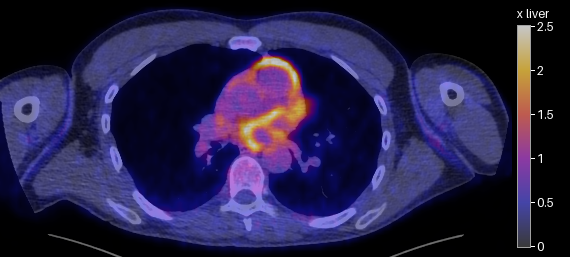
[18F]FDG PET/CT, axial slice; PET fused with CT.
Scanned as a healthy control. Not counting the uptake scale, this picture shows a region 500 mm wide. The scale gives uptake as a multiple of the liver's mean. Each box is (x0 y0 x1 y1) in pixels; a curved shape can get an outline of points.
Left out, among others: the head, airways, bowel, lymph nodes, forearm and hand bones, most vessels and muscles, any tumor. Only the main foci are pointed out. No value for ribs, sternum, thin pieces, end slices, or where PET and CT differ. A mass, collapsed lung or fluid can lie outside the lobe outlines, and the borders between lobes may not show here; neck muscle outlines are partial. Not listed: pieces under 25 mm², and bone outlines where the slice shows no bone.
Chest.
The left lower lobe is at (270 155 375 215), mean uptake 0.3 times the liver's. Right lower lobe (132 146 238 211): mean uptake 0.3 times the liver's. The right middle lobe is at (181 112 203 148). The left upper lobe is at (270 49 381 163), mean uptake 0.2 times the liver's. The right upper lobe is at (112 46 260 174), mean uptake 0.1 times the liver's. The left atrium is at (244 114 288 138), mean uptake 1.3 times the liver's. Aorta (224 78 260 111) and (262 146 291 172): mean uptake 0.9 times the liver's. Junction of the right ventricular outflow tract and the main pulmonary artery, (261 62 294 95), mean uptake 1.0 times the liver's. Left deep back muscles, (254 215 293 234), mean uptake 0.5 times the liver's. Right deep back muscles, (200 213 242 232), mean uptake 0.4 times the liver's. The left humerus is at (440 82 463 105), mean uptake 0.3 times the liver's. The right humerus is at (14 96 39 122), mean uptake 0.2 times the liver's. The left scapula is at (356 205 384 228). Right scapula: (108 200 140 223). The sternum is at (229 36 260 50). Vertebrae (parts of two levels) (221 156 274 215) and (244 219 250 229): mean uptake 0.8 times the liver's. The right ribs are at (132 54 154 73) and (106 85 117 101) and (101 114 110 132) and (111 147 120 169) and outline 134,190 168,218 154,217 146,212 132,195. The left ribs are at (331 56 356 77) and (374 94 385 113) and (381 131 390 147) and (372 165 384 187) and (311 208 354 227).